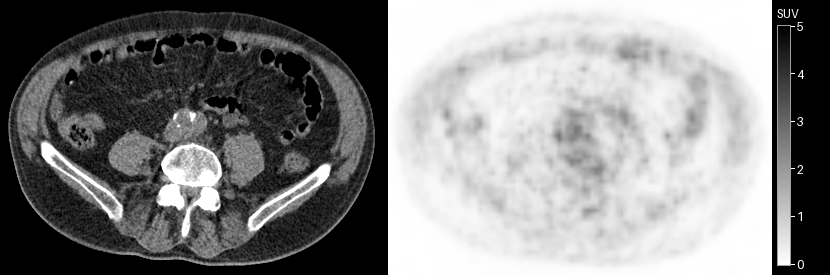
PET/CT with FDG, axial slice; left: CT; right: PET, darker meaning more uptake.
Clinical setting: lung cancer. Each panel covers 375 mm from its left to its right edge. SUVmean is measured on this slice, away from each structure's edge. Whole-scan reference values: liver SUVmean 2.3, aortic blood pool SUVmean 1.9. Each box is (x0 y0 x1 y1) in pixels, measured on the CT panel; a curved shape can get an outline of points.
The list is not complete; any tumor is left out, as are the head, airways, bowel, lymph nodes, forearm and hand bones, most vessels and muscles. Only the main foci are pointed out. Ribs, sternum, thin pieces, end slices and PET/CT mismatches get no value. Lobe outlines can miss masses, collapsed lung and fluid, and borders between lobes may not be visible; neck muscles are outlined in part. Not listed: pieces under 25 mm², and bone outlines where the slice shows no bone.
Level of the iliac crests.
The left common iliac artery is at (191 112 207 132), SUVmean 1.4, below the liver. Right common iliac artery (174 109 191 125): SUVmean 1.8, below the liver. Left common iliac vein: (183 129 188 135). The right common iliac vein is at (164 126 177 140). The left deep back muscles are at (192 215 242 254), SUVmean 0.7. Right deep back muscles, (124 201 177 248), SUVmean 0.7. Right gluteus medius: outline 57,173 62,173 76,181 93,196 96,205 87,203 67,188 60,182. Left psoas, (224 135 262 183), SUVmean 0.8. Right psoas, (111 133 153 172), SUVmean 0.8. Left ilium, outline 325,163 330,165 329,176 320,185 268,217 257,230 248,230 248,218 261,206 300,185, SUVmean 0.7. Right ilium, outline 44,140 73,168 111,192 122,206 120,219 109,217 82,185 44,159 41,154, SUVmean 0.8. The vertebrae (parts of two levels) are at (161 145 220 185) and (156 185 177 204) and (201 188 220 210) and (166 191 181 208) and (198 195 212 210) and (181 212 189 234), SUVmean 1.5.